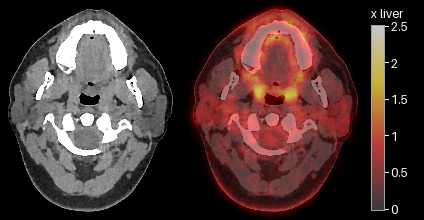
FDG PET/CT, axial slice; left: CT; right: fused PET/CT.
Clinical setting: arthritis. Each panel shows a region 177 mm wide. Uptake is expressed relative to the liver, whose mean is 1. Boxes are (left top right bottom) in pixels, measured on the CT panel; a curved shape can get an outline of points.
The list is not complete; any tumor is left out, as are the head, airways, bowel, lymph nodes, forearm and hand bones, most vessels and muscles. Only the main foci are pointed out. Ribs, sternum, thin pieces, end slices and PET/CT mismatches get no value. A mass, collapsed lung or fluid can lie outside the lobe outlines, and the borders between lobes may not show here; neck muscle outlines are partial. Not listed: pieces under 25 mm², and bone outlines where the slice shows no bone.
Level of the upper cervical spine.
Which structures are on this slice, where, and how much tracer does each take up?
Cervical vertebrae (parts of two levels): (72 112 100 125) and (104 115 111 131) and (61 117 68 128) and outline 124,118 131,125 122,125 111,145 100,153 78,156 61,142 63,138 79,149 95,148 107,135 118,130
Focal uptake at the level of the upper neck, right of the midline, in front of the spine, at (69 84 79 98): up to 2.1 x liver. There is a focus of increased uptake at the level of the upper neck, left of the midline, in front of the spine (up to 1.9 x liver), at (95 87 111 99).